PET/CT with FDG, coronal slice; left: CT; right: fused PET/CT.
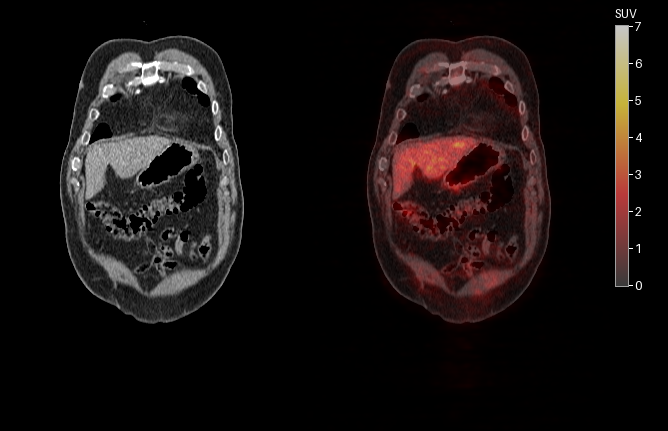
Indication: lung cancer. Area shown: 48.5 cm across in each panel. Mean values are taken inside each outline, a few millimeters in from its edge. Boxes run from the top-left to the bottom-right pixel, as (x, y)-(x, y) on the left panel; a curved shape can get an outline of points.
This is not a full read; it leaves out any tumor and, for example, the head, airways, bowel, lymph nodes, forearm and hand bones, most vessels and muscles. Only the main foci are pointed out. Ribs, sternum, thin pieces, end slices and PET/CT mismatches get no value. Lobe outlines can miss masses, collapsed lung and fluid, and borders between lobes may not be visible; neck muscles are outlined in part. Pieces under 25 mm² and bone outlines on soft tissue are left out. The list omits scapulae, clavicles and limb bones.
The plane lies in the front part of the trunk.
Structures:
- Liver: (84, 137)-(173, 200); SUVmean 2.3
- Right middle lobe: (90, 124)-(111, 141) and (112, 97)-(118, 100)
- Left upper lobe: outline (183, 79) (191, 79) (196, 84) (196, 89) (207, 97) (208, 104) (204, 106) (196, 93) (190, 93) (186, 87) (183, 87)
- Stomach: (136, 142)-(198, 188); SUVmean 0.8
- Sternum: (140, 62)-(158, 85)
- Right ribs: (102, 88)-(105, 96) and (89, 109)-(97, 117) and (82, 133)-(89, 143) and (72, 157)-(78, 170)
- Left ribs: (188, 66)-(192, 74) and (198, 81)-(205, 91) and (212, 101)-(217, 113) and (215, 126)-(220, 140) and (223, 150)-(228, 162)